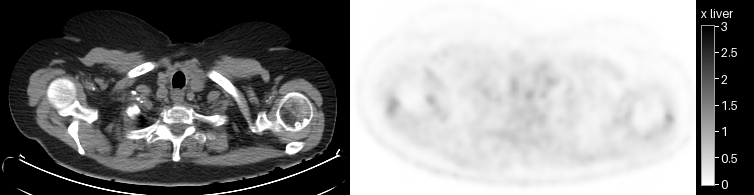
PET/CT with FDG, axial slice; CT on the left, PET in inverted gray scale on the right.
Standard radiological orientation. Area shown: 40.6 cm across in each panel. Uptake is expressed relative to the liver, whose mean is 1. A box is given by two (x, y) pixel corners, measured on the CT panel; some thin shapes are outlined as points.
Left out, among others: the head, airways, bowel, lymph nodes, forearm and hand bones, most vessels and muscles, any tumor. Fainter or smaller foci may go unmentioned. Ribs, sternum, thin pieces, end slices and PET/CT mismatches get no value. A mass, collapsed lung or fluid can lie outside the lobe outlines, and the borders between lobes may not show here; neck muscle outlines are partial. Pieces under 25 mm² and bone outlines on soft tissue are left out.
Lower neck and top of the chest.
Left thyroid lobe: (190, 80)-(194, 89) and (183, 69)-(189, 77). Right thyroid lobe at (167, 71)-(173, 77). Left deep back muscles, (182, 137)-(201, 156), mean uptake 0.4 times the liver's. Right deep back muscles (147, 140)-(170, 157): mean uptake 0.4 times the liver's. Left clavicle: outline (213, 73) (222, 76) (233, 86) (238, 95) (238, 100) (212, 77) and (251, 125)-(258, 132). Right clavicle at (128, 63)-(152, 78). Left humerus (276, 93)-(312, 132): mean uptake 0.2 times the liver's. Right humerus (47, 78)-(76, 109): mean uptake 0.1 times the liver's. Left scapula at (255, 113)-(282, 132) and (286, 141)-(302, 152). Right scapula, outline (75, 101) (96, 111) (93, 120) (81, 120) (77, 128) (82, 153) (68, 131) (72, 118) (58, 112), mean uptake 0.4 times the liver's. Vertebrae (parts of two levels) (164, 107)-(191, 123) and (147, 127)-(168, 142) and (186, 128)-(193, 131) and outline (193, 130) (179, 143) (177, 152) (179, 158) (174, 160) (174, 144) (167, 136) (169, 134) (179, 137) (185, 132) and (195, 133)-(205, 142): mean uptake 0.6 times the liver's. Right ribs: (127, 106)-(139, 117) and outline (160, 116) (162, 120) (148, 135) (137, 138) (129, 137) (130, 133) (133, 131) (149, 128). The left rib is at (191, 110)-(223, 125).